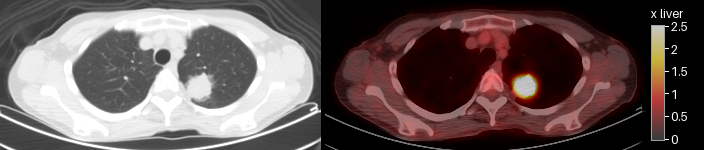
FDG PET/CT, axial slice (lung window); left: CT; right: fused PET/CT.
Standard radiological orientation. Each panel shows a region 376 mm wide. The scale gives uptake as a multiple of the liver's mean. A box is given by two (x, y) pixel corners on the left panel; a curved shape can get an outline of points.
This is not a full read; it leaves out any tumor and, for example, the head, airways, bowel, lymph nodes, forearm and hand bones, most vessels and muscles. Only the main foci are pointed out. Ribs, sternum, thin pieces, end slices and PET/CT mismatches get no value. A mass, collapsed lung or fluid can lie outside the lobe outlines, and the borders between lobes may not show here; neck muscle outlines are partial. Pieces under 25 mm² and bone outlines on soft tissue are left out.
Thoracic level.
Structures:
- Left upper lobe: (178, 25)-(256, 108); mean uptake 0.2 times the liver's
- Right upper lobe: (72, 28)-(162, 113); mean uptake 0.2 times the liver's
- Left deep back muscles: (172, 106)-(193, 122); mean uptake 0.4 times the liver's
- Right deep back muscles: (140, 108)-(163, 123); mean uptake 0.3 times the liver's
- Left scapula: outline (274, 82) (282, 82) (284, 85) (273, 89) (256, 109) (253, 127) (244, 129) (233, 122) (221, 128) (228, 119) (258, 105)
- Right scapula: outline (45, 85) (52, 86) (67, 107) (98, 121) (107, 133) (99, 128) (92, 128) (85, 134) (77, 133) (71, 116) (52, 96) (41, 92); mean uptake 0.4 times the liver's
- Sternum: (137, 15)-(190, 30)
- Vertebrae (parts of two levels): (154, 72)-(177, 91) and outline (177, 97) (181, 101) (171, 110) (168, 115) (169, 122) (165, 124) (166, 118) (163, 111) (152, 99) (160, 99) (168, 103) and (143, 109)-(148, 113); mean uptake 0.8 times the liver's
- Right ribs: (116, 23)-(121, 28) and (79, 40)-(89, 52) and (64, 62)-(71, 74) and (68, 79)-(77, 93) and outline (150, 95) (139, 113) (115, 120) (108, 120) (97, 115) (82, 102) (108, 114) (124, 114)
- Left ribs: (238, 34)-(252, 48) and (257, 57)-(264, 70) and (248, 78)-(259, 94) and (195, 106)-(232, 114)
A focus of increased uptake lies in the left lung field, in or next to the left upper lobe, at (187, 74)-(212, 98); peak above 2.5 times the liver's mean, the top of the scale.